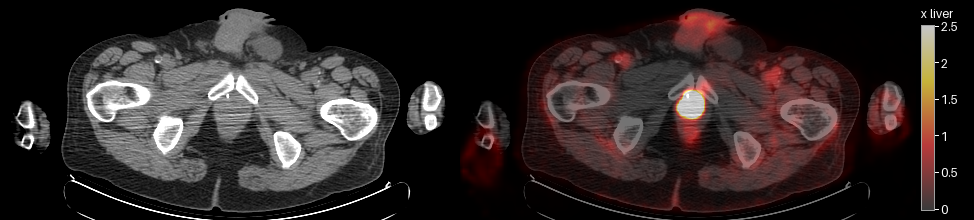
[18F]FDG PET/CT, axial slice; CT on the left, PET fused with CT on the right.
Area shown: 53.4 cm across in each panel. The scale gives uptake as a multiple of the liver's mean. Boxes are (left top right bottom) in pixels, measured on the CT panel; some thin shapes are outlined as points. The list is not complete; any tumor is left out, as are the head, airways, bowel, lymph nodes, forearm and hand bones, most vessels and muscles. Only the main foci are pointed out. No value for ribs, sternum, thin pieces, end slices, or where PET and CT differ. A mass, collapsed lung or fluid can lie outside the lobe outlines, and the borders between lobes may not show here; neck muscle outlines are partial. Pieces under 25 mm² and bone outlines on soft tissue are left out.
Pelvis.
The right femoral artery is at (155 56 161 62). Left gluteus maximus (241 147 354 190): about 0.2 x liver. The right gluteus maximus is at (96 128 205 180), about 0.2 x liver. The left iliopsoas muscle is at (319 83 340 98), about 0.3 x liver. Right iliopsoas muscle, (127 62 154 79), about 0.1 x liver. Left ischium, (274 131 300 168), about 0.3 x liver. Left pubis: (236 75 257 105). Right ischium (154 117 182 153): about 0.1 x liver. Right pubis at (208 73 233 100). Left femur, (320 98 376 140), about 0.2 x liver. Right femur, (87 81 150 121), about 0.1 x liver.
There is also increased uptake at (217 90 243 118) (peak above the display maximum of 2.5 x liver).